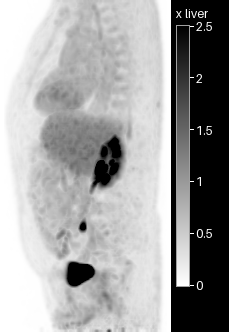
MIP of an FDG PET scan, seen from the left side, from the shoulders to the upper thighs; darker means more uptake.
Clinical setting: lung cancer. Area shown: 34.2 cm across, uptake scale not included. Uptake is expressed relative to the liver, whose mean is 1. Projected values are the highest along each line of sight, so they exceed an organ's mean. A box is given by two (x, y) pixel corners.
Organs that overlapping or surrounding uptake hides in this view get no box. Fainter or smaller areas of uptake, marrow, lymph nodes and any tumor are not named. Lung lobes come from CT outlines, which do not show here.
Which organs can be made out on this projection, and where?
| Structure | Location | Uptake |
|---|---|---|
| heart | (32, 66)-(101, 120) | peak uptake 1.3 times the liver's mean |
| liver | (38, 106)-(124, 185) | projected value about 1.1 x the liver's mean |
| urinary bladder | (55, 259)-(101, 287) | peak above 2.5 times the liver's mean, the top of the scale |
| kidney region | (86, 129)-(125, 192) | peak above 2.5 times the liver's mean, the top of the scale |
Further areas of uptake project over the abdomen or pelvis at (78, 221)-(86, 230); peak above 2.5 times the liver's mean, the top of the scale.